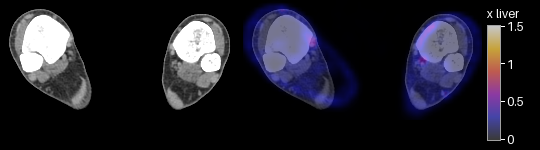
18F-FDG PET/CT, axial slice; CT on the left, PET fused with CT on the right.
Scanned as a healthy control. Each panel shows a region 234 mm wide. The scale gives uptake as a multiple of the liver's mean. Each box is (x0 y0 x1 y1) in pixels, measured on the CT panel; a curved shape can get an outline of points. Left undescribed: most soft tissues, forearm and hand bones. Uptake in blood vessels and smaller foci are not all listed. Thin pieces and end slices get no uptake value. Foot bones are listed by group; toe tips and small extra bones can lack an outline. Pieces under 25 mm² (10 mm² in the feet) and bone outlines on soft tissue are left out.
The slice passes through the lower legs.
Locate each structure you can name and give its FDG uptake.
Left fibula, (200 53 220 71), about 0.1 x liver. Right fibula, (20 52 43 72), about 0.1 x liver. The left tibia is at (173 21 215 63), about 0.1 x liver. The right tibia is at (22 15 69 63), about 0.1 x liver.